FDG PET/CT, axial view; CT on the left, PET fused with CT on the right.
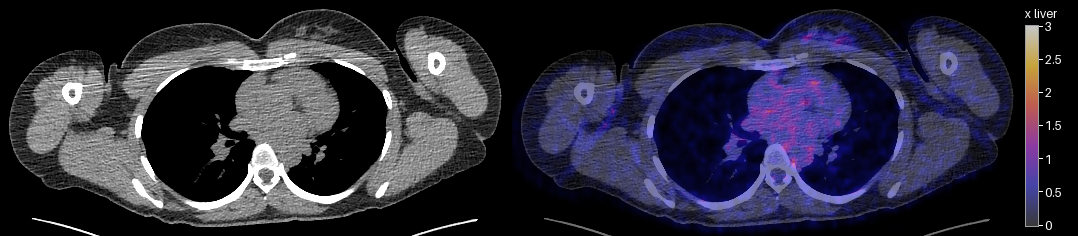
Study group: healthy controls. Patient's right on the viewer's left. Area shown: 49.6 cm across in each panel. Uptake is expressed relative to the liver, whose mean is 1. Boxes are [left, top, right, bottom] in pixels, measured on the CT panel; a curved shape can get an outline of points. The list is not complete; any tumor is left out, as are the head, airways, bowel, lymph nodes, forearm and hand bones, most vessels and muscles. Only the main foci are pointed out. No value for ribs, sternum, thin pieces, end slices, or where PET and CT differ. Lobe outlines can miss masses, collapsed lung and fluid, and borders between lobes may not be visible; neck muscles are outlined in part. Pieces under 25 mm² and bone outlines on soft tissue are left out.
Thoracic level.
Structures:
- Left lower lobe: [289, 142, 382, 195]; mean uptake 0.3 times the liver's
- Right lower lobe: [145, 136, 254, 201]; mean uptake 0.2 times the liver's
- Right middle lobe: [142, 87, 234, 141]; mean uptake 0.2 times the liver's
- Left upper lobe: [311, 64, 386, 146]; mean uptake 0.2 times the liver's
- Right upper lobe: [157, 67, 250, 96]
- Myocardium: [296, 89, 339, 130]; mean uptake 0.6 times the liver's
- Left atrium: [250, 112, 306, 142]; mean uptake 0.8 times the liver's
- Right atrium: [236, 78, 259, 113]; mean uptake 0.7 times the liver's
- Right ventricle: [274, 69, 324, 94]; mean uptake 0.7 times the liver's
- Aorta: [278, 147, 302, 167] and [259, 90, 283, 107]; mean uptake 0.8 times the liver's
- Left deep back muscles: [271, 186, 299, 207]; mean uptake 0.3 times the liver's
- Right deep back muscles: [236, 188, 262, 210]; mean uptake 0.3 times the liver's
- Left humerus: [428, 52, 445, 74]; mean uptake 0.3 times the liver's
- Right humerus: [62, 82, 82, 104]; mean uptake 0.3 times the liver's
- Left scapula: [376, 183, 387, 196]
- Right scapula: [132, 179, 162, 206]
- Sternum: [243, 57, 284, 70]
- Vertebrae (parts of two levels): [254, 166, 261, 181] and [268, 166, 278, 181] and [256, 182, 276, 191]
- Right ribs: [157, 69, 186, 90] and [136, 115, 141, 136] and [142, 157, 153, 179] and outline 249,165 253,172 251,179 232,201 212,208 197,208 188,204 187,202 216,202 226,197 243,182 248,174
- Left ribs: [336, 60, 364, 74] and [384, 91, 390, 107] and [382, 131, 390, 157] and outline 281,166 297,187 310,194 329,197 350,189 352,191 333,202 307,199 288,187 279,174